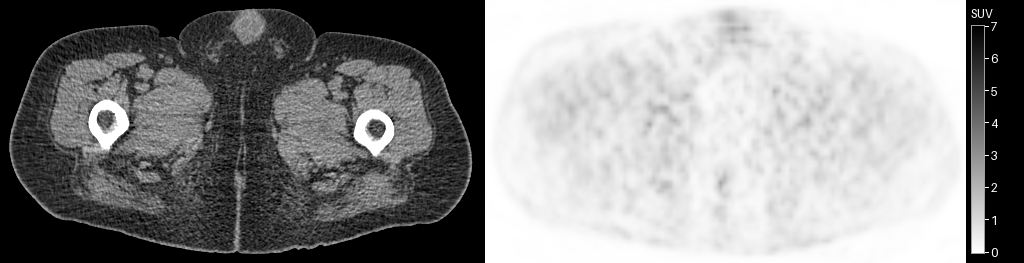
FDG PET/CT, transverse slice; CT on the left, PET in inverted gray scale on the right.
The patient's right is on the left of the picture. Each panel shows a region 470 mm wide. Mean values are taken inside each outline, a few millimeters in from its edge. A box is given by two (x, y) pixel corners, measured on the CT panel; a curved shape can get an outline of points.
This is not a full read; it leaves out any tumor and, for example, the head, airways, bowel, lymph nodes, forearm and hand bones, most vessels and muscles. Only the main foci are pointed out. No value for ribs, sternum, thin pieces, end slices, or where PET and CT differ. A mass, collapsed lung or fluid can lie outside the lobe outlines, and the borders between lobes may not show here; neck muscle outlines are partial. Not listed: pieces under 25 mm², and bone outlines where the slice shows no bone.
Level of the upper thighs, below the pelvic bones.
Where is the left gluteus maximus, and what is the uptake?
At (323, 172)-(402, 218); SUVmean 0.5.
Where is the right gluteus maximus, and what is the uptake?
At (81, 169)-(160, 212); SUVmean 0.7.
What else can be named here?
Right femur: (88, 100)-(128, 150); SUVmean 0.9
Left femur: (353, 109)-(394, 156); SUVmean 0.9